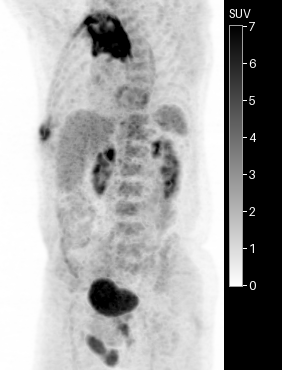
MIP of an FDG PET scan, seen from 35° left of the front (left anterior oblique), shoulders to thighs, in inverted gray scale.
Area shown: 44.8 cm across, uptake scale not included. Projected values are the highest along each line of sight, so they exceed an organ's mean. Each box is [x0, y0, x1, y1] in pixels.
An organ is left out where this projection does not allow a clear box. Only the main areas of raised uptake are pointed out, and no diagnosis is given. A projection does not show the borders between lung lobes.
| Structure | Location | Uptake |
|---|---|---|
| spleen | [148, 104, 191, 138] | projected value about SUV 2.7 |
| liver | [54, 108, 129, 199] | projected value about SUV 2.8 |
| left kidney | [146, 132, 184, 207] | peak above SUV 7, the top of the scale |
| right kidney | [87, 140, 119, 201] | peak above SUV 7, the top of the scale |
| urinary bladder | [86, 278, 140, 319] | peak above SUV 7, the top of the scale |
An area of increased uptake lies in the chest, right of the midline, covering [73, 9, 133, 70]; peak above SUV 7, the top of the scale. A focus of increased uptake lies in the region below the hip bones, left of the midline, at [104, 350, 118, 366]; peak SUV 5.4 in this picture. Focal uptake over the spine, at [127, 130, 135, 138]: peak SUV 4.9 in this picture.
Further increased uptake at [88, 336, 105, 354], [39, 125, 51, 141] and [117, 323, 128, 336] (highest among them: peak SUV 6.0 in this picture) lies outside the named organs, though on this projection it may overlap them.